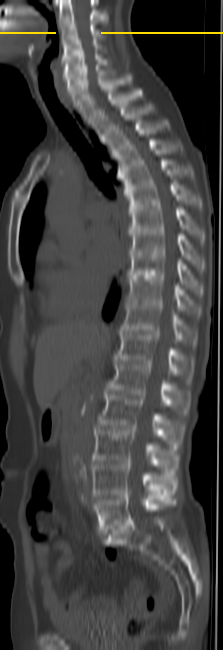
Sagittal CT along the spine; the yellow line, broken over the vertebra, marks the level of the next picture.
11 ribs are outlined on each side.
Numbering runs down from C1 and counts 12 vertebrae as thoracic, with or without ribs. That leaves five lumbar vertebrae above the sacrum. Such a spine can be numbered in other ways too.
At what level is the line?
The line runs through the body of C3.
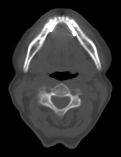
CT, axial slice, bone window.
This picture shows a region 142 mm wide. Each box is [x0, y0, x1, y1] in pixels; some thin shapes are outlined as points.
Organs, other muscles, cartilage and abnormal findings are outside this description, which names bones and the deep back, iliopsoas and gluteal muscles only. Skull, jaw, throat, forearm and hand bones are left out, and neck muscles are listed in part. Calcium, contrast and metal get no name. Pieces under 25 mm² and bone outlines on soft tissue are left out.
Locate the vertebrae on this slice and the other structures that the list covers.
C3 vertebra: [38, 83, 81, 118]